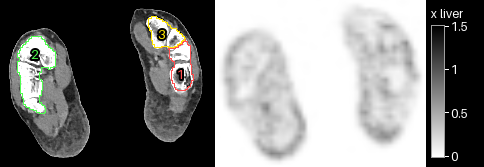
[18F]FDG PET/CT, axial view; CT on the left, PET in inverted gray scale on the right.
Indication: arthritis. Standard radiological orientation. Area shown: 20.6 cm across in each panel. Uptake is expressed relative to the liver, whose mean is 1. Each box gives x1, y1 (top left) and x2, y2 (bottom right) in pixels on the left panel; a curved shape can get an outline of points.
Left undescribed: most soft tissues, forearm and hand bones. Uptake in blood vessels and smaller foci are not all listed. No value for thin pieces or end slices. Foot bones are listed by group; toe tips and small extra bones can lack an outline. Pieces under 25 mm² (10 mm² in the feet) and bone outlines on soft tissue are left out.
The slice passes through the ankles or feet.
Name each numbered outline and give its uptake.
1: left tarsal bones, about 0.2 x liver
2: right tarsal bones, about 0.2 x liver
3: left metatarsals, about 0.2 x liver